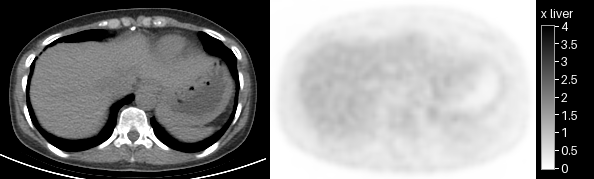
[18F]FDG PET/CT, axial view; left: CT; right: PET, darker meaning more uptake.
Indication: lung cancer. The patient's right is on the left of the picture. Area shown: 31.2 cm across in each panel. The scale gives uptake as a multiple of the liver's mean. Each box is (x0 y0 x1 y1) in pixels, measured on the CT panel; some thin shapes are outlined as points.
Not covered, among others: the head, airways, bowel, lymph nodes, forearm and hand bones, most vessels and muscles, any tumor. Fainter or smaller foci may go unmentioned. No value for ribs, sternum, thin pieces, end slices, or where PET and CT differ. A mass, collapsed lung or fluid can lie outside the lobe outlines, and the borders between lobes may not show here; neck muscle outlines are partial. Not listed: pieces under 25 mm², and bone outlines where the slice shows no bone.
Level of the lung bases and upper abdomen.
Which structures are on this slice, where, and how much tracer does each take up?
On this slice:
Liver: (30 37 207 137); mean uptake on this slice 1.0 times the whole liver's mean
Lower lobe of the left lung: outline 234,112 228,127 216,141 202,150 191,152 167,146 156,136 151,123 152,117 171,138 191,144 218,133 and outline 217,42 233,53 238,83 225,58 219,54 211,54 203,46
Lower lobe of the right lung: outline 129,96 132,98 116,111 110,136 95,146 75,151 62,150 52,145 30,118 26,104 28,99 34,120 46,133 65,140 83,140 96,137 110,119 115,103 and (30 62 33 73)
Middle lobe of the right lung: (62 30 104 41)
Upper lobe of the left lung: (198 32 219 45)
Spleen: (166 125 211 141)
Stomach with its contents: (157 64 229 127); about 0.5 x liver
Right ventricle: (156 35 184 57)
Aorta: (135 89 156 109); about 0.8 x liver
IVC: (111 79 130 96); about 0.7 x liver
Left paraspinal muscles: (136 148 179 163); about 0.4 x liver
Right paraspinal muscles: (93 147 129 160); about 0.4 x liver
Vertebra: (114 108 152 147); about 0.8 x liver
Right ribs: (43 34 58 45) and (25 55 33 66) and (22 77 26 91) and (24 107 32 127) and (99 128 118 148) and (48 144 67 156)
Left ribs: (206 30 224 40) and (232 47 240 59) and (239 73 243 88) and (234 104 240 123) and (148 129 168 149) and (197 143 217 157)